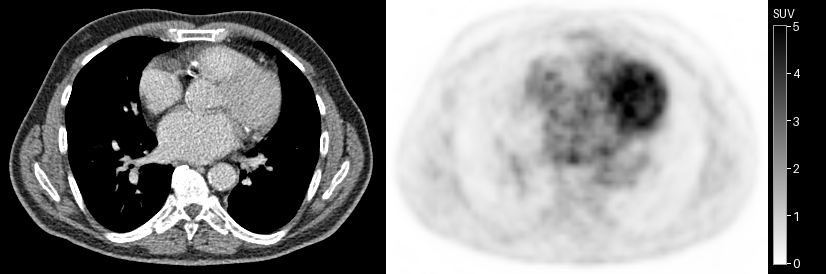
FDG PET/CT, transverse slice; CT on the left, PET in inverted gray scale on the right.
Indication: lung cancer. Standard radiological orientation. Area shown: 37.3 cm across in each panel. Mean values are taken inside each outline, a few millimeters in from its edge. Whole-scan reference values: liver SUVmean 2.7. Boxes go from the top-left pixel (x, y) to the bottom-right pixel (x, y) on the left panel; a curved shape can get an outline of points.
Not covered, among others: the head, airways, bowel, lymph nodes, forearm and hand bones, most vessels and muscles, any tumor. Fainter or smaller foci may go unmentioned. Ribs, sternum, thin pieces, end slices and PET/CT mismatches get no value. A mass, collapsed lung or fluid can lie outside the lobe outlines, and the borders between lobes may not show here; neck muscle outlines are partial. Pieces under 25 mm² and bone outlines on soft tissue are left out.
Chest.
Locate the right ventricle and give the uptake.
At (183, 45) to (255, 81); mean SUV 2.3, similar to the liver.
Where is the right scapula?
At (35, 165) to (58, 199).
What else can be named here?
Heart muscle: (217, 66) to (283, 135); mean SUV 4.0, above the liver
Aorta: (185, 80) to (213, 108) and (208, 163) to (236, 190); mean SUV 2.3, similar to the liver
Left atrium: (159, 109) to (236, 161); mean SUV 2.5, similar to the liver
Vertebrae (parts of two levels): outline (187, 170) (201, 177) (207, 189) (210, 213) (226, 226) (226, 233) (214, 228) (207, 219) (197, 218) (203, 205) (195, 201) (182, 206) (187, 218) (177, 218) (169, 227) (157, 232) (157, 228) (176, 212) (179, 197) (199, 197) (203, 192) (195, 176) (183, 176) (181, 179) (186, 181) (182, 182) (177, 178) and (185, 223) to (198, 238)
Lower lobe of the right lung: (66, 116) to (173, 232); mean SUV 0.7, well below the liver
Left ribs: (284, 51) to (304, 70) and (316, 96) to (324, 115) and (320, 132) to (327, 156) and (308, 171) to (319, 199) and outline (216, 199) (243, 229) (257, 236) (270, 236) (282, 231) (283, 235) (267, 244) (234, 235) (214, 212) (212, 203)
Upper lobe of the left lung: outline (257, 42) (275, 48) (303, 74) (315, 97) (319, 124) (302, 125) (279, 138) (265, 139) (282, 113) (284, 88) (276, 57); mean SUV 0.5, well below the liver
Left paraspinal muscles: (196, 226) to (236, 250); mean SUV 0.8
Middle lobe of the right lung: (65, 37) to (176, 130); mean SUV 0.6, well below the liver
Left ventricle: (213, 82) to (269, 121); mean SUV 4.1, above the liver
Lower lobe of the left lung: (228, 125) to (319, 232); mean SUV 0.5, well below the liver
Sternum: (177, 29) to (216, 40)
Left scapula: (323, 162) to (348, 197)
Right ribs: (82, 46) to (104, 64) and (62, 86) to (70, 105) and (59, 128) to (67, 151) and (70, 177) to (84, 212) and outline (169, 197) (173, 201) (171, 210) (146, 235) (129, 241) (114, 241) (108, 236) (138, 229) (163, 208)
Right atrium: (139, 60) to (182, 111); mean SUV 2.3, similar to the liver
Right paraspinal muscles: (148, 228) to (184, 248); mean SUV 0.7